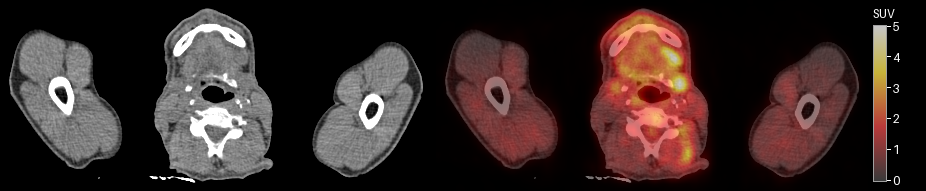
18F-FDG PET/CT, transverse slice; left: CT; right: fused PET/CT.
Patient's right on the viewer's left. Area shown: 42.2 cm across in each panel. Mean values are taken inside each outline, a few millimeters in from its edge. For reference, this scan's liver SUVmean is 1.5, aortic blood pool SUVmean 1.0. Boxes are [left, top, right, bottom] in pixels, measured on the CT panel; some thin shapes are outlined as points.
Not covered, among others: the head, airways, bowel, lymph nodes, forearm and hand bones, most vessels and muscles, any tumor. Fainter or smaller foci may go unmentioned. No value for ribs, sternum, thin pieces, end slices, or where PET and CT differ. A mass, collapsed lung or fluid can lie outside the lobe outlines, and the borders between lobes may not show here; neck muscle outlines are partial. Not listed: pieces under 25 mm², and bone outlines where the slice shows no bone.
Level of the middle cervical spine.
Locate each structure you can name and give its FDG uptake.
Left deep back muscles (part) at [225, 148, 237, 160]. Left humerus, [359, 93, 382, 129], SUVmean 0.4. The right humerus is at [49, 76, 73, 114], SUVmean 0.4. Cervical vertebra, outline 208,108 223,108 231,116 241,116 241,120 246,122 239,124 233,117 230,126 203,125 215,148 230,131 241,131 238,137 228,137 224,141 221,157 208,155 204,136 195,135 190,129 191,118 198,121 204,118 196,110, SUVmean 2.4.
Increased uptake at the level of the middle of the neck, near the midline, in front of the spine covers [184, 45, 251, 92] (peak above SUV 5, the top of the scale). A focus of increased uptake lies at the level of the middle of the neck, left of the midline, beside the spine, at [246, 141, 255, 161]; peak SUV 3.6 in this picture. Focal uptake at the level of the middle of the neck, over 4 cm in front of the spine, at [183, 16, 220, 34]: peak SUV 2.9 in this picture. A focus of increased uptake lies at the level of the middle of the neck, right of the midline, in front of the spine, at [196, 97, 204, 103]; peak SUV 2.9 in this picture. There is a focus of increased uptake at the level of the middle of the neck, left of the midline, next to the spine (peak SUV 2.9 in this picture), at [241, 126, 250, 136]. Focal uptake at the level of the middle of the neck, over 4 cm in front of the spine, near the midline, at [212, 35, 220, 42]: peak SUV 2.8 in this picture.